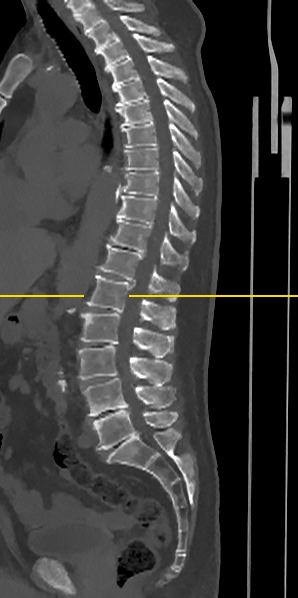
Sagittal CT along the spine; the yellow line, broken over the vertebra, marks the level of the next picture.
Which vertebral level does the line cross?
The slice is at L1.
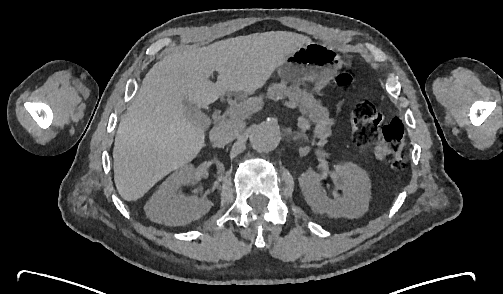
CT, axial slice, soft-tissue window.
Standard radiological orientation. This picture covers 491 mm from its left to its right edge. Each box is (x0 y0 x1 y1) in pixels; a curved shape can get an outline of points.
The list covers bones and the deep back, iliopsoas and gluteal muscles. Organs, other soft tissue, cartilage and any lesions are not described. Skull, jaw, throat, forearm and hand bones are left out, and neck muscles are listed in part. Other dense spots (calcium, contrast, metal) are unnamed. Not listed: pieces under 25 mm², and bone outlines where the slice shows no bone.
Structures:
Part of T12: (255 227 264 246) and (265 213 276 223)
L1: (217 159 288 224)
Left rib 8: (388 84 399 96)
Left rib 9: (405 108 415 127)
Left rib 10: (412 144 419 163)
Left rib 11: (389 191 405 215)
Left rib 12: (309 222 330 236)
Right rib 8: (125 79 136 99)
Right rib 9: (108 113 116 130)
Right rib 10: (103 151 108 172)
Right rib 11: (112 194 128 218)
Right rib 12: (174 231 199 240)
Left humerus: (470 100 497 125)
Right humerus: (25 101 53 128)
Left paraspinal muscles: (268 222 338 260)
Right paraspinal muscles: (180 227 251 260)
Left psoas muscle: (283 171 291 190)
Right psoas muscle: (222 176 231 203)